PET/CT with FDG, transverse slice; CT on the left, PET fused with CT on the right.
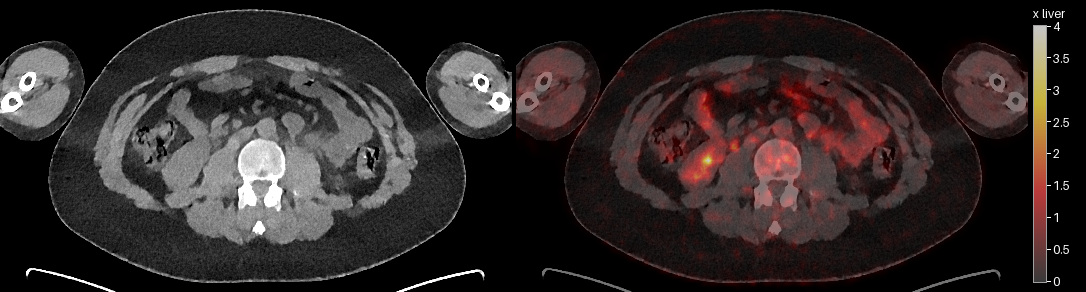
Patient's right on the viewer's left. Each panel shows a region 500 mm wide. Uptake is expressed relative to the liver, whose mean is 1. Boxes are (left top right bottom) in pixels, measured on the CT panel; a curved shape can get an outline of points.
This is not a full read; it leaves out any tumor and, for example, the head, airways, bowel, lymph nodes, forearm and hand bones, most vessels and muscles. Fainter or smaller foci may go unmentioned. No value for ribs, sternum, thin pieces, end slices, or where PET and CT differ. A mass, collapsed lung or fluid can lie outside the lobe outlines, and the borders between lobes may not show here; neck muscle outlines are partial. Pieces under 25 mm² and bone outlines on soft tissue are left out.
The slice passes through the abdomen.
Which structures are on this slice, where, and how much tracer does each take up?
On this slice:
- Right kidney: (163 148 201 187); mean uptake 1.4 times the liver's
- Aorta: (256 117 275 136); mean uptake 0.6 times the liver's
- Inferior vena cava: (236 126 252 140)
- Left deep back muscles: (268 201 328 242); mean uptake 0.2 times the liver's
- Right deep back muscles: (189 201 253 240); mean uptake 0.2 times the liver's
- Left psoas: (286 146 319 189); mean uptake 0.2 times the liver's
- Right psoas: (203 144 234 189); mean uptake 0.2 times the liver's
- Vertebrae (parts of two levels): (236 140 284 208) and (292 191 306 197) and (247 192 255 205) and (265 194 274 205) and (255 223 264 233); mean uptake 0.9 times the liver's
On PET there is increased uptake at (186 154 195 165), in or next to the right kidney (peak over 4 x liver, where the scale ends).